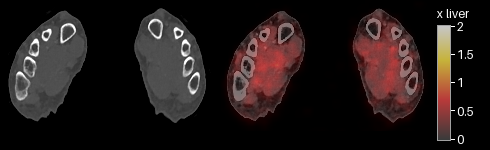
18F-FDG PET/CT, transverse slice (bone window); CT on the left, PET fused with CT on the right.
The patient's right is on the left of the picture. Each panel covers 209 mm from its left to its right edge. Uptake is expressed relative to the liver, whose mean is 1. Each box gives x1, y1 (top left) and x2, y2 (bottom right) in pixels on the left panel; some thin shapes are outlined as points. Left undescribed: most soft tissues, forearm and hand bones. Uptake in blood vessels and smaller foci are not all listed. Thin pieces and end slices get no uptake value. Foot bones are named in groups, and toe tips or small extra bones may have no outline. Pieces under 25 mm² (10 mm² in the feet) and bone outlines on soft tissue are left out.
The slice passes through the ankles or feet.
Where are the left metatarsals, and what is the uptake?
At x1=174 y1=26 x2=199 y2=96 and x1=148 y1=17 x2=162 y2=41; about 0.1 x liver.
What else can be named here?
Right metatarsals: outline 47,28 52,32 47,41 39,43 35,75 30,79 26,98 19,101 14,90 17,69 21,68 34,37 and x1=59 y1=22 x2=75 y2=44; about 0.1 x liver